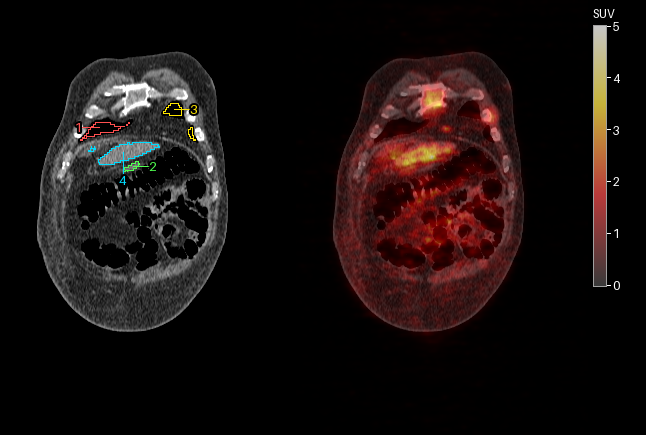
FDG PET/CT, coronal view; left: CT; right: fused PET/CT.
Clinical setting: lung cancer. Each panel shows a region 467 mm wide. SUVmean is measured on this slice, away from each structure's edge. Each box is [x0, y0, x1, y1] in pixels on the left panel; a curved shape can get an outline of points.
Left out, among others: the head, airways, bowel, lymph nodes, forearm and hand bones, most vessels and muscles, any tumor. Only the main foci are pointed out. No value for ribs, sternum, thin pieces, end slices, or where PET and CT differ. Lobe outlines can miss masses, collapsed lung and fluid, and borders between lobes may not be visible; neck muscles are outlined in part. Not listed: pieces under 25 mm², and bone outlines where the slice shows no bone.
The plane lies in the front part of the trunk.
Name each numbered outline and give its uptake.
1: middle lobe of the right lung
2: stomach with its contents
3: upper lobe of the left lung
4: liver, mean SUV 2.7
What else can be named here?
Sternum: [123, 82, 148, 113]
Left ribs: [183, 92, 186, 98] and [186, 109, 198, 121] and [194, 129, 203, 140]